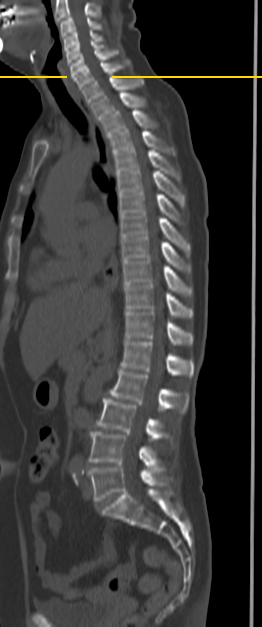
Sagittal CT along the spine; the yellow line, broken over the vertebra, marks the level of the next picture.
The line crosses the C7 vertebral body.
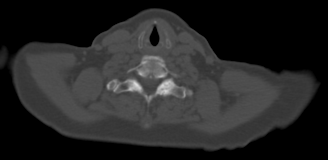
Axial CT, bone window.
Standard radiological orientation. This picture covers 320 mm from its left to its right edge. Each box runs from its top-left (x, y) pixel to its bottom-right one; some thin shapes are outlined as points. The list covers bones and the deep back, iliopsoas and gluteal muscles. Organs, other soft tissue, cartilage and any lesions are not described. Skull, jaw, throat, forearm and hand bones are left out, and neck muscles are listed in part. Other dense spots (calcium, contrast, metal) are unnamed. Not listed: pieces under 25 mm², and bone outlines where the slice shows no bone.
| Structure | Location |
|---|---|
| part of C6 | (144, 56) to (160, 59) |
| C7 vertebra | (127, 58) to (168, 77) and (157, 87) to (166, 94) and (170, 73) to (179, 77) |
| part of T1 | (114, 80) to (142, 92) and (160, 81) to (185, 97) and (144, 95) to (151, 102) |
| right 1st rib | (107, 79) to (118, 88) |
| left deep back muscles (part) | (154, 96) to (182, 120) |
| right deep back muscles (part) | (115, 93) to (142, 117) |